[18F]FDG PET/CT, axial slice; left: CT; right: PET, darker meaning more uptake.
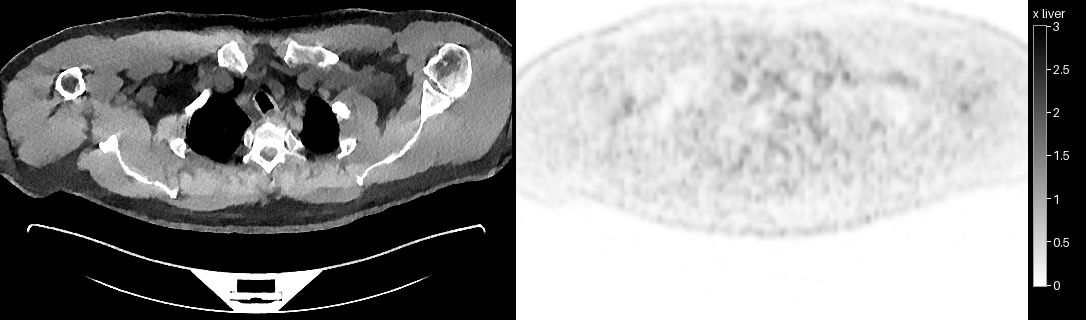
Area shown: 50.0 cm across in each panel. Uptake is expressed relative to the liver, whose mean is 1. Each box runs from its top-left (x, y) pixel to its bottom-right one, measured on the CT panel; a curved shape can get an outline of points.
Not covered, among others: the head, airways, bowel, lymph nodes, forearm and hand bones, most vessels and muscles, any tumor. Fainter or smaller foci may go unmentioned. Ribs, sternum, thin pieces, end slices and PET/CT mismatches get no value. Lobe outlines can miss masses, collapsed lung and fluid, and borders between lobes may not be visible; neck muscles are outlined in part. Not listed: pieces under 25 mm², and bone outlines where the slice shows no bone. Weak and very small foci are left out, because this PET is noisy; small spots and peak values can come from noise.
Level of the thoracic inlet.
Anatomy and uptake:
Left upper lobe: (299, 95) to (343, 154); mean uptake 0.4 times the liver's
Right upper lobe: (183, 93) to (251, 163); mean uptake 0.4 times the liver's
Left deep back muscles: (274, 164) to (307, 192); mean uptake 0.4 times the liver's
Right deep back muscles: (231, 164) to (265, 193); mean uptake 0.4 times the liver's
Left clavicle: (285, 40) to (332, 63); mean uptake 0.5 times the liver's
Right clavicle: (218, 40) to (246, 71); mean uptake 0.6 times the liver's
Left humerus: (427, 43) to (472, 95); mean uptake 0.4 times the liver's
Right humerus: (55, 67) to (83, 98); mean uptake 0.4 times the liver's
Left scapula: outline (425, 81) (435, 84) (450, 96) (449, 106) (424, 121) (420, 134) (401, 157) (371, 169) (359, 183) (359, 176) (370, 167) (398, 153) (400, 155) (418, 132); mean uptake 0.5 times the liver's
Right scapula: outline (110, 136) (117, 139) (120, 158) (133, 173) (152, 184) (160, 182) (175, 193) (174, 197) (169, 197) (160, 187) (143, 183) (130, 175) (114, 154) (104, 154) (100, 145)
Vertebra: (245, 130) to (298, 175)
Right ribs: (185, 90) to (209, 114) and (244, 135) to (251, 144) and (171, 139) to (185, 156)
Left ribs: (332, 103) to (349, 117) and (286, 133) to (302, 147) and (337, 139) to (354, 158)